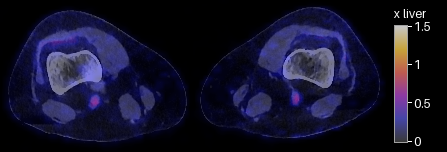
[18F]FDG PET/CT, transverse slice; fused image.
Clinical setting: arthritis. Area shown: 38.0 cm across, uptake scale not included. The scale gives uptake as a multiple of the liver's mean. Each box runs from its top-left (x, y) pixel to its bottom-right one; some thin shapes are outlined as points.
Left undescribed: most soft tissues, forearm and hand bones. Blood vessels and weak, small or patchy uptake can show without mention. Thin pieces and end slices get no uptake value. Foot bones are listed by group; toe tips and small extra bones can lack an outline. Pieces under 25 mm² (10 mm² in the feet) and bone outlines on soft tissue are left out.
Thighs.
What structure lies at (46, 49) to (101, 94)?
Right femur, mean uptake 0.1 times the liver's.
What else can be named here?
Left femur: (283, 47) to (334, 86); mean uptake 0.1 times the liver's